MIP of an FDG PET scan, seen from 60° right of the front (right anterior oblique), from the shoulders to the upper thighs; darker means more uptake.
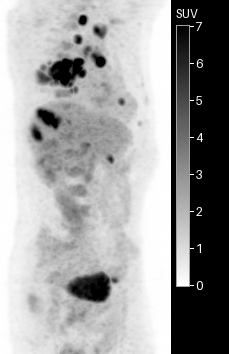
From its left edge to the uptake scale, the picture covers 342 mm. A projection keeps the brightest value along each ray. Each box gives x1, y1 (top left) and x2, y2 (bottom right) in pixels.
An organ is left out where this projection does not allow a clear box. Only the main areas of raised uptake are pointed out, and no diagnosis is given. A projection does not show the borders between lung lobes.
Visible uptake, head to foot:
- Right kidney: x1=31 y1=134 x2=69 y2=194; peak SUV 4.1 in this picture
- Left kidney: x1=71 y1=137 x2=100 y2=192; peak SUV 4.8 in this picture
- Urinary bladder: x1=65 y1=271 x2=112 y2=306; peak above SUV 7, the top of the scale
There is a focus of increased uptake in the lower chest or upper abdomen, right of the midline (peak above SUV 7, the top of the scale), at x1=35 y1=107 x2=62 y2=130. Increased uptake in the chest, right of the midline covers x1=47 y1=56 x2=86 y2=88 (peak above SUV 7, the top of the scale). Focal uptake in the lower neck or upper chest, near the midline, at x1=77 y1=14 x2=88 y2=26: peak above SUV 7, the top of the scale. A focus of increased uptake lies in the chest, left of the midline, at x1=90 y1=46 x2=107 y2=69; peak above SUV 7, the top of the scale. A focus of increased uptake lies in the lower chest or upper abdomen, right of the midline, at x1=30 y1=125 x2=44 y2=141; peak above SUV 7, the top of the scale. There is a focus of increased uptake in the left lung field, in or next to the left upper lobe (peak above SUV 7, the top of the scale), at x1=91 y1=25 x2=107 y2=39.